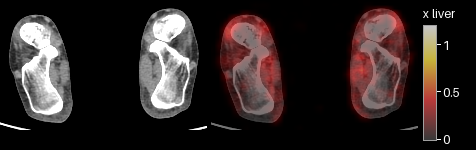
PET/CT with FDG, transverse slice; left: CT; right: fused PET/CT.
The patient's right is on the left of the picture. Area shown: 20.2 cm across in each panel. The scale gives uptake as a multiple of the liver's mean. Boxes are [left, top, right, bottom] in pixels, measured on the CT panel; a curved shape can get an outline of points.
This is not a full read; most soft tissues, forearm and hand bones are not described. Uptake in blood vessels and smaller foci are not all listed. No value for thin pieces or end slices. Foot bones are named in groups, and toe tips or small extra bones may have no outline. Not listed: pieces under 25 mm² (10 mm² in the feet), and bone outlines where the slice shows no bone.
The slice passes through the ankles or feet.
Structures:
Left tarsal bones: [150, 14, 189, 108]; mean uptake 0.1 times the liver's
Right tarsal bones: [20, 22, 62, 114]; mean uptake 0.1 times the liver's